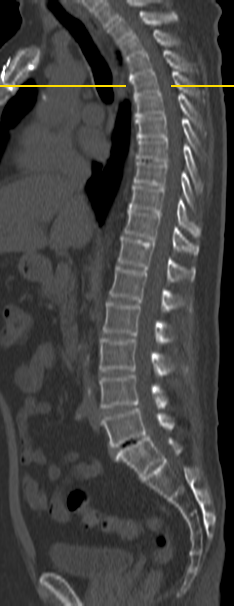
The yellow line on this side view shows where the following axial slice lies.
The slice is at T5.
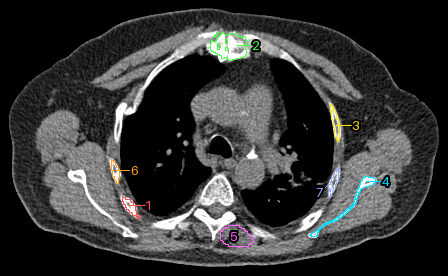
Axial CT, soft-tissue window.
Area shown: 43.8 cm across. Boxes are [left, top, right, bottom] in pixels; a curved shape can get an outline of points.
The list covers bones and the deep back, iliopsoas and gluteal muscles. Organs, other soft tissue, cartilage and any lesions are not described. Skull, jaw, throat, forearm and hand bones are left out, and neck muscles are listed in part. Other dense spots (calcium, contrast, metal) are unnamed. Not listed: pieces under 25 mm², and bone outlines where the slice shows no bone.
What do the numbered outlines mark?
1: right 5th rib
2: sternum
3: left 3rd rib
4: left scapula
5: left deep back muscles
6: right 4th rib
7: left 4th rib
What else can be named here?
T5 vertebra: [200, 174, 233, 206] and outline 196,211 201,211 213,219 219,219 232,213 235,220 223,224 213,238 213,233 208,225 196,216
Left 2nd rib: [285, 55, 299, 69]
Left 5th rib: [296, 210, 321, 232]
Left 6th rib: [252, 228, 270, 236]
Right 2nd rib: [134, 53, 181, 106]
Right 3rd rib: [114, 104, 122, 141]
Right 6th rib: [154, 205, 195, 228]
Right scapula: outline 80,169 84,172 87,191 91,198 134,236 123,235 121,228 90,201 83,185 70,179 68,173
Right deep back muscles: [177, 222, 208, 243]